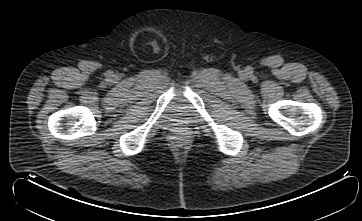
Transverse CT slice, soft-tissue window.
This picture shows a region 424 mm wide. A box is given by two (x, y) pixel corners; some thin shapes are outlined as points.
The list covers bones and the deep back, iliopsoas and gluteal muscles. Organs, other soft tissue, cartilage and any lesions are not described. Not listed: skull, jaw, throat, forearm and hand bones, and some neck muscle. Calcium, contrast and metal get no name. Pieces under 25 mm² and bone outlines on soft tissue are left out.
Pelvis.
[{"structure": "left ischium and pubis", "location": "outline (186, 86) (201, 99) (205, 111) (214, 123) (241, 135) (241, 146) (234, 155) (221, 151) (216, 135) (183, 94)"}, {"structure": "right ischiopubic ramus and ischium", "location": "outline (171, 88) (173, 95) (146, 132) (140, 150) (127, 155) (120, 146) (120, 137) (143, 125) (155, 110) (159, 97)"}, {"structure": "left femur", "location": "(268, 100)-(322, 136)"}, {"structure": "right femur", "location": "(47, 106)-(95, 140)"}, {"structure": "left gluteus maximus", "location": "(211, 146)-(304, 190)"}, {"structure": "right gluteus maximus", "location": "(50, 149)-(146, 186)"}, {"structure": "left iliopsoas muscle", "location": "(262, 81)-(282, 98)"}, {"structure": "right iliopsoas muscle", "location": "(81, 91)-(96, 106)"}]